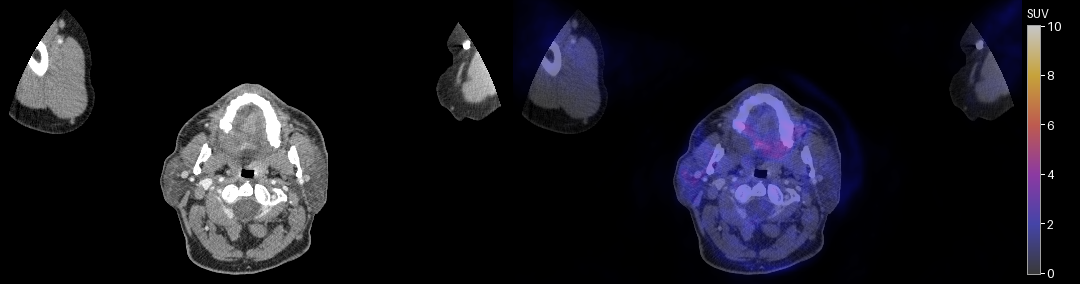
FDG PET/CT, axial slice; left: CT; right: fused PET/CT.
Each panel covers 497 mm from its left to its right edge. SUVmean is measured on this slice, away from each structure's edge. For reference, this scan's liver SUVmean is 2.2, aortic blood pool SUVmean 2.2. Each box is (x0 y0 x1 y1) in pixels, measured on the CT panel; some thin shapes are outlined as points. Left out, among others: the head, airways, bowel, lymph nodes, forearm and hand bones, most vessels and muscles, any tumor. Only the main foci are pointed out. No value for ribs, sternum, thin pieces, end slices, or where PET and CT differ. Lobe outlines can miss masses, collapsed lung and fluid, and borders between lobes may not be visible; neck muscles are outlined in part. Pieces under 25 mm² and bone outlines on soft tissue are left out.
Level of the upper cervical spine.
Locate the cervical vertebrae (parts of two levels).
At (229 183 251 199) and (223 185 233 196) and (255 185 270 204) and (274 190 287 204).
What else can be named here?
Right humerus: (29 43 47 76); SUVmean about 1.2
There is a focus of increased uptake at the level of the upper neck, near the midline, in front of the spine (peak SUV 3.7 in this picture), at (242 141 257 152). Focal uptake at the level of the upper neck, left of the midline, in front of the spine, at (265 141 276 150): peak SUV 3.4 in this picture. A focus of increased uptake lies at the level of the upper neck, over 4 cm in front of the spine, at (226 124 234 128); peak SUV 3.3 in this picture.